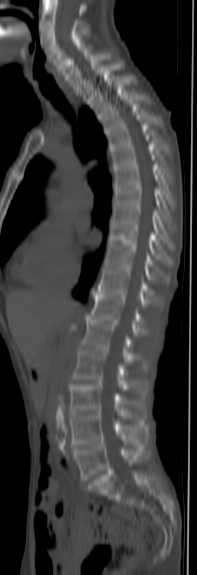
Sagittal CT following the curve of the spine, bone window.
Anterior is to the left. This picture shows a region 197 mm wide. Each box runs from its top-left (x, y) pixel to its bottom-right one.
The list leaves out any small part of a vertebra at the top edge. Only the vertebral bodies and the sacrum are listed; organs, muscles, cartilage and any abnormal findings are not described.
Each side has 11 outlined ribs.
Levels are numbered from the top of the neck down, with 7 cervical, then 12 thoracic (whether or not they carry ribs), then lumbar. Counted this way, this spine has five lumbar vertebrae, the last being L5. Such a spine can be numbered in other ways too.
The C2 vertebra is at (40, 0) to (58, 29) (cut by the top edge). C3 at (41, 30) to (54, 40). C4: (48, 45) to (59, 54). The C5 vertebra is at (57, 55) to (69, 64). The C6 vertebra is at (63, 65) to (76, 76). C7: (72, 75) to (81, 86). T1: (83, 85) to (94, 99). The T2 vertebra is at (90, 95) to (108, 114). T3: (102, 113) to (120, 129). T4: (108, 129) to (129, 146). The T5 vertebra is at (113, 145) to (135, 165). T6 at (115, 170) to (139, 185). T7: (115, 185) to (141, 204). The T8 vertebra is at (113, 209) to (139, 224). T9 at (111, 230) to (136, 244). T10: (104, 245) to (133, 269). The T11 vertebra is at (101, 273) to (128, 294). T12: (94, 298) to (122, 320). L1 at (84, 320) to (113, 349). L2 at (74, 350) to (103, 379). L3 at (70, 385) to (100, 409). L4 at (70, 415) to (102, 444). L5: (75, 445) to (108, 475). The sacrum and coccyx are at (88, 470) to (174, 559).